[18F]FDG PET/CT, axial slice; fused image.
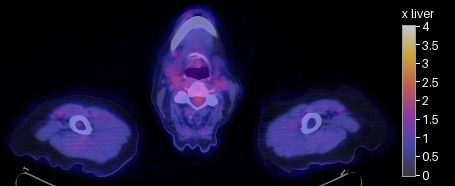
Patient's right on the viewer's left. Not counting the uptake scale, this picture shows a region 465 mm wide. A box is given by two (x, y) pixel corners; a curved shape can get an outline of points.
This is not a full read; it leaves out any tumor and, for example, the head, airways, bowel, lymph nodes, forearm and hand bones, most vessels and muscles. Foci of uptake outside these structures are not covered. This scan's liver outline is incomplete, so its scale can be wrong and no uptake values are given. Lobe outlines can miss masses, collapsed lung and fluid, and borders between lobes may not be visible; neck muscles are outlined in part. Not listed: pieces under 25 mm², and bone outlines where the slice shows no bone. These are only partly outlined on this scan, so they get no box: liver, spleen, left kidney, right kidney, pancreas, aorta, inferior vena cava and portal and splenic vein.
Level of the middle cervical spine.
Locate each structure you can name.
The left humerus is at (302, 113)-(321, 133). Right humerus at (70, 115)-(90, 134). Cervical vertebrae (parts of two levels): (192, 81)-(202, 87) and (188, 87)-(216, 104) and (175, 91)-(186, 101) and (178, 97)-(189, 103) and (194, 104)-(205, 109).